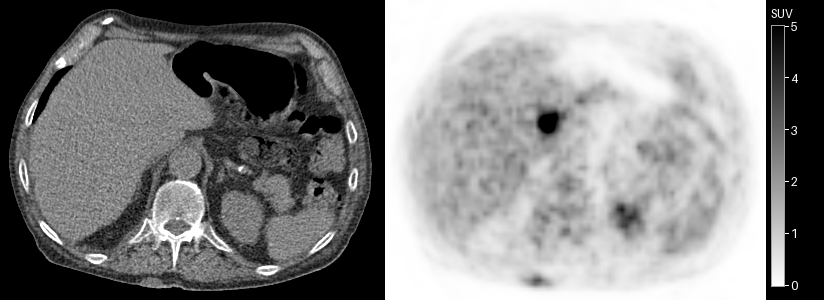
PET/CT with FDG, axial slice; left: CT; right: PET, darker meaning more uptake.
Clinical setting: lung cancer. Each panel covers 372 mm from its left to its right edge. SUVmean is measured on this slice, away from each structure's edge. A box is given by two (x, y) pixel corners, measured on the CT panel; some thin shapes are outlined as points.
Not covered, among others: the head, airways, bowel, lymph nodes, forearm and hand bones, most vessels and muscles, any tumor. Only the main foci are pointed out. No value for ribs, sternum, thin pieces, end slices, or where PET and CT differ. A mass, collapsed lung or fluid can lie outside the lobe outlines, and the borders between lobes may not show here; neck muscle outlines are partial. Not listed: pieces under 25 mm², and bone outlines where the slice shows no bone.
Abdominal level.
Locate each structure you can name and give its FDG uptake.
[{"structure": "left adrenal gland", "location": "(218, 167)-(224, 182)"}, {"structure": "left kidney", "location": "(221, 192)-(261, 242)", "uptake": "SUVmean about 2.8, above the liver"}, {"structure": "liver", "location": "(30, 40)-(215, 240)", "uptake": "SUVmean about 1.6"}, {"structure": "right lower lobe", "location": "(39, 74)-(56, 110)"}, {"structure": "pancreas", "location": "(259, 175)-(294, 211)", "uptake": "SUVmean about 1.5, similar to the liver"}, {"structure": "spleen", "location": "(264, 208)-(335, 260)", "uptake": "SUVmean about 1.7, similar to the liver"}, {"structure": "stomach", "location": "(170, 41)-(291, 97) and (258, 115)-(280, 128) and (248, 121)-(255, 126)", "uptake": "SUVmean about 0.4, well below the liver"}, {"structure": "aorta", "location": "(168, 147)-(201, 177)", "uptake": "SUVmean about 1.4, similar to the liver"}, {"structure": "inferior vena cava", "location": "(142, 144)-(160, 163)"}, {"structure": "portal and splenic vein", "location": "(253, 180)-(263, 191)"}, {"structure": "left deep back muscles", "location": "(181, 248)-(244, 279)", "uptake": "SUVmean about 0.7"}, {"structure": "right deep back muscles", "location": "(115, 246)-(169, 271)", "uptake": "SUVmean about 0.9"}, {"structure": "vertebra", "location": "(147, 181)-(203, 263)", "uptake": "SUVmean about 1.8"}, {"structure": "right ribs", "location": "(56, 58)-(64, 66) and (25, 101)-(37, 125) and (19, 161)-(27, 191) and (132, 220)-(146, 241) and (41, 223)-(61, 243) and (87, 254)-(106, 263)"}, {"structure": "left ribs", "location": "(347, 123)-(355, 142) and (349, 169)-(357, 190) and (205, 228)-(229, 250) and (309, 232)-(332, 254) and (256, 266)-(277, 274)"}]
There is increased uptake at (152, 112)-(173, 133) (peak over SUV 5, where the scale ends).